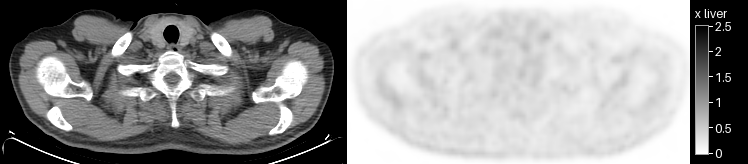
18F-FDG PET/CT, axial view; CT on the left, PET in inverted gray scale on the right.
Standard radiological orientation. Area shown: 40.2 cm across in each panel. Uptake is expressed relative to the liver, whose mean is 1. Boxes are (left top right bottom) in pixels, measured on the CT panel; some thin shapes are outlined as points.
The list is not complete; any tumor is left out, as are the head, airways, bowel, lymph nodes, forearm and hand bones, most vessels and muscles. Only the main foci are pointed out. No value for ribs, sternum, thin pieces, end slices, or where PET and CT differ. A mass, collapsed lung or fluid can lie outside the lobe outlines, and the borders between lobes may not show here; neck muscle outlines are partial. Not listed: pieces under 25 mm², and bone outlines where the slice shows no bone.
Level of the thoracic inlet.
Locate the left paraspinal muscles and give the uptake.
At (178 96 203 121); about 0.3 x liver.
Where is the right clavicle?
At (112 34 130 56).
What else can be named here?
Left ribs: (188 63 225 75) and (204 86 226 95)
Right paraspinal muscles: (142 95 167 120); about 0.3 x liver
Right scapula: (53 78 91 99) and (47 107 70 129); about 0.3 x liver
Vertebrae (parts of three levels): (159 51 183 62) and (150 63 191 105) and (141 88 155 100) and (190 89 203 100) and (172 106 178 126)
Left scapula: outline 277,78 290,90 299,92 283,101 283,105 293,116 290,124 280,132 270,132 280,120 279,105 273,101 256,101 253,94 261,87 272,86; about 0.3 x liver
Right humerus: (37 57 68 93); about 0.2 x liver
Right ribs: (118 65 153 75) and (123 88 143 96)
Right lobe of the thyroid: (150 21 169 47)
Left clavicle: (213 34 231 56)
Left humerus: (278 60 307 91); about 0.2 x liver
Left lobe of the thyroid: (171 22 193 45)